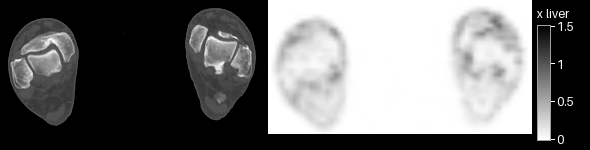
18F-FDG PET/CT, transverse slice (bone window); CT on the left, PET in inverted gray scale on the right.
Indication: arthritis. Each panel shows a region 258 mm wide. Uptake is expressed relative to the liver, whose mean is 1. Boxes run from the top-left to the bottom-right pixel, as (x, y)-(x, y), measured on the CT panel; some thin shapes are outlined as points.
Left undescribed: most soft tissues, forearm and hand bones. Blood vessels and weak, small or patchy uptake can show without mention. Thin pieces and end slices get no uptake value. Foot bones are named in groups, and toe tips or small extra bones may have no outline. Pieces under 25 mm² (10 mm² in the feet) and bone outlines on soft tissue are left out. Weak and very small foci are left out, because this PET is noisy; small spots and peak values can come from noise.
The slice passes through the ankles or feet.
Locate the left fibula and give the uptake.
At (231, 45)-(251, 78); mean uptake 0.1 times the liver's.
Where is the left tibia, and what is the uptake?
At (189, 25)-(210, 52) and (217, 31)-(233, 35); mean uptake 0.1 times the liver's.
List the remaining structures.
Right fibula: (11, 57)-(35, 88); mean uptake 0.1 times the liver's
Right tarsal bones: (25, 45)-(62, 82); mean uptake 0.1 times the liver's
Left tarsal bones: (202, 31)-(239, 76) and (215, 94)-(225, 105); mean uptake 0.1 times the liver's
Right tibia: (20, 33)-(75, 62); mean uptake 0.1 times the liver's